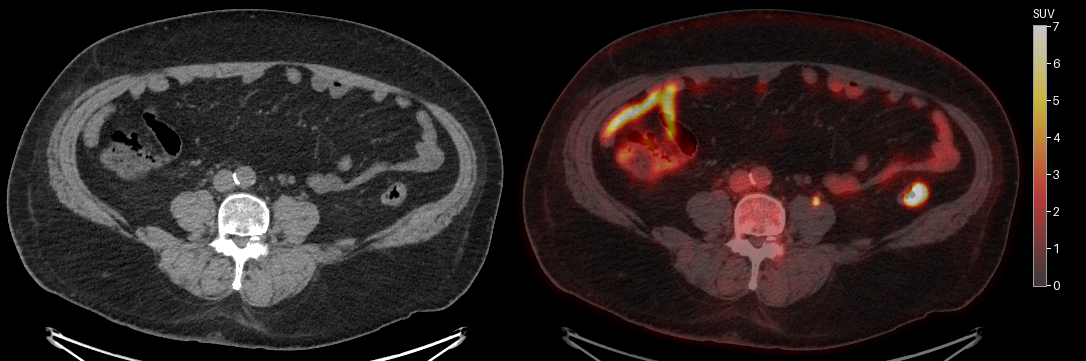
18F-FDG PET/CT, transverse slice; left: CT; right: fused PET/CT.
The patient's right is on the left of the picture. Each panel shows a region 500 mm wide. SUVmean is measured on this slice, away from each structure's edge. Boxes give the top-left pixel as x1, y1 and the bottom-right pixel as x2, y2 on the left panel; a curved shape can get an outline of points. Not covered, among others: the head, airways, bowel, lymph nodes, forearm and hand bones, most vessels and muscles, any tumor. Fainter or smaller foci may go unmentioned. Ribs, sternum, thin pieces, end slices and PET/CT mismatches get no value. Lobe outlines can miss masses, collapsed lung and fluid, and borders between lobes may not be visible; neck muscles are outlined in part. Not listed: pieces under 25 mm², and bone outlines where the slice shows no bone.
The slice passes through the abdomen.
Outlined structures:
- Aorta: x1=237 y1=167 x2=254 y2=183
- Inferior vena cava: x1=214 y1=170 x2=234 y2=191; SUVmean about 2.0
- Left deep back muscles: x1=245 y1=254 x2=314 y2=303; SUVmean about 0.6
- Right deep back muscles: x1=162 y1=251 x2=233 y2=295; SUVmean about 0.6
- Left psoas: x1=274 y1=197 x2=315 y2=240; SUVmean about 0.4 away from the focus
- Right psoas: x1=174 y1=191 x2=214 y2=233; SUVmean about 0.5
- Vertebra: x1=210 y1=194 x2=268 y2=288; SUVmean about 1.8
There is a focus of increased uptake at the edge of the left psoas (peak over SUV 7, where the scale ends), at x1=297 y1=197 x2=302 y2=204.
There is also increased uptake at x1=91 y1=86 x2=158 y2=137 and x1=388 y1=183 x2=411 y2=205 (brightest of these: peak over SUV 7, where the scale ends), outside the named organs.